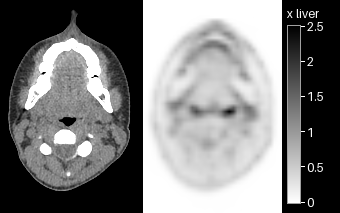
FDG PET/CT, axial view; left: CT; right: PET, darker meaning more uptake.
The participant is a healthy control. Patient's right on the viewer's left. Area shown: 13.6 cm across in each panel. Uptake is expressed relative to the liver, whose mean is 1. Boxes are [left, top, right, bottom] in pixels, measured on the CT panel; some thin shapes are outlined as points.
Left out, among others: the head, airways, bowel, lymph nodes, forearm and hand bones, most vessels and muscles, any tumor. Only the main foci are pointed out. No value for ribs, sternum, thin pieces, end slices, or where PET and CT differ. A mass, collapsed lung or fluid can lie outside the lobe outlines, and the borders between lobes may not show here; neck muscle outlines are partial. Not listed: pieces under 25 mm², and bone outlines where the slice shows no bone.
Level of the middle cervical spine.
| Structure | Location |
|---|---|
| cervical vertebrae (parts of two levels) | [55, 130, 74, 143] and [78, 141, 90, 150] and [40, 144, 50, 152] and [43, 150, 50, 153] and [78, 150, 90, 155] |
Focal uptake at the level of the middle of the neck, left of the midline, in front of the spine, at [79, 107, 92, 115]: peak above 2.5 times the liver's mean, the top of the scale. There is a focus of increased uptake at the level of the middle of the neck, right of the midline, in front of the spine (peak uptake 1.8 times the liver's mean), at [49, 107, 58, 114].